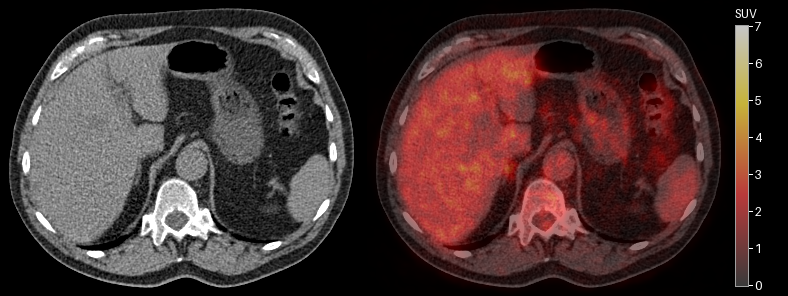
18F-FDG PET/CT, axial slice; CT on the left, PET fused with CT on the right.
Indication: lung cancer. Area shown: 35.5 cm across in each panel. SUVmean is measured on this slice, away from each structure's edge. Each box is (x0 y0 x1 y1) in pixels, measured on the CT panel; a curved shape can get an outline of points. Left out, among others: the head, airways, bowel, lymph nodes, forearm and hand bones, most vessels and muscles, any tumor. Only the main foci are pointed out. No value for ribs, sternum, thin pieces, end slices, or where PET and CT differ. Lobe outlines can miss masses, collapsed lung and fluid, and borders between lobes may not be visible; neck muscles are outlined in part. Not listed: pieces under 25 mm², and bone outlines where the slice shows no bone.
Abdomen.
The right adrenal gland is at (136 163 141 183). The liver is at (31 43 176 242), SUVmean 2.3. Right lower lobe at (91 237 125 248). The spleen is at (285 153 330 220) and (266 206 276 211), SUVmean 1.4. The stomach is at (166 39 264 165), SUVmean 0.9. The aorta is at (176 149 207 180), SUVmean 1.9. Inferior vena cava at (137 141 158 155). Portal and splenic vein at (123 101 130 117). Left deep back muscles, (188 240 256 271), SUVmean 0.6. Right deep back muscles (109 241 173 271): SUVmean 0.7. The vertebra is at (151 180 207 245), SUVmean 2.1. Right ribs: (52 64 66 79) and (33 108 40 124) and (23 152 28 173) and (37 212 53 231) and (142 217 152 232) and (89 251 103 257). Left ribs at (312 76 318 82) and (326 107 332 121) and (330 145 336 160) and (315 200 327 219) and (200 210 219 231) and (263 242 279 249).